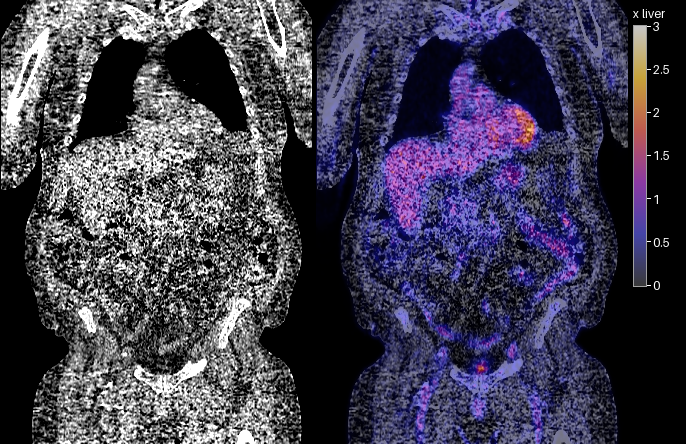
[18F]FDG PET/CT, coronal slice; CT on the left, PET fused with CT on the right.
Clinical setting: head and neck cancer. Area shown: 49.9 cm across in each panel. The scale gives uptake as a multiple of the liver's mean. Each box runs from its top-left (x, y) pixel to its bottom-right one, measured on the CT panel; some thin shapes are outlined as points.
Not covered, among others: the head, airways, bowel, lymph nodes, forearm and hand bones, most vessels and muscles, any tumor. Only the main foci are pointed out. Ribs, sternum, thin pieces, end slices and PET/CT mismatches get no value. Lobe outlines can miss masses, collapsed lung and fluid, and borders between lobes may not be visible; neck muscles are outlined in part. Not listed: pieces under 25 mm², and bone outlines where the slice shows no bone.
The plane lies in the front part of the trunk.
Gallbladder (110, 189) to (126, 210): about 0.3 x liver. Liver, (70, 141) to (195, 235), mean uptake on this slice 1.0 times the whole liver's mean. Lower lobe of the right lung at (70, 141) to (80, 151). Middle lobe of the right lung (77, 103) to (134, 141): about 0.2 x liver. The upper lobe of the left lung is at (163, 31) to (244, 132), about 0.1 x liver. Upper lobe of the right lung (86, 38) to (145, 105): about 0.1 x liver. Pancreas, (135, 193) to (162, 235) and (170, 177) to (193, 189), about 0.7 x liver. The stomach with its contents is at (200, 166) to (232, 194), about 0.3 x liver. Heart muscle, (171, 103) to (223, 147), about 1.0 x liver. Right atrium, (129, 106) to (152, 143), about 0.9 x liver. Left ventricle, (184, 108) to (217, 143), about 1.4 x liver. Right ventricle (150, 100) to (192, 147): about 1.0 x liver. Aorta (133, 67) to (157, 110): about 0.8 x liver. Left external iliac or femoral artery: (195, 341) to (199, 349). Right external iliac or femoral artery: (122, 347) to (128, 357). Left external iliac or femoral vein at (191, 347) to (198, 357). The right external iliac or femoral vein is at (124, 352) to (131, 364). The portal or splenic vein is at (159, 198) to (165, 206) and (177, 195) to (181, 197). The pulmonary artery is at (158, 84) to (178, 102), about 0.9 x liver. Left gluteus medius at (247, 336) to (251, 343). The left gluteus minimus is at (233, 318) to (245, 346), about 0.2 x liver. The left iliopsoas muscle is at (202, 311) to (234, 387), about 0.2 x liver. Right iliopsoas muscle (92, 325) to (118, 384): about 0.2 x liver. The left pubis is at outline (204, 358) (205, 365) (201, 370) (191, 377) (186, 377) (179, 381) (171, 392) (164, 392) (163, 378) (165, 375) (180, 371) (188, 362) (194, 363), about 0.6 x liver. Left iliac bone outline (241, 297) (248, 300) (248, 305) (237, 315) (225, 345) (219, 348) (219, 336) (222, 328) (229, 320) (233, 303): about 0.4 x liver. Right pubis, (134, 366) to (161, 393), about 0.5 x liver. Right iliac bone, (79, 306) to (94, 332), about 0.5 x liver. The left clavicle is at (164, 0) to (201, 27), about 0.5 x liver. Right clavicle, (124, 4) to (153, 31), about 0.6 x liver. The left femur is at (236, 428) to (254, 443), about 0.1 x liver. The left humerus is at (256, 0) to (285, 58), about 0.2 x liver. Right humerus, outline (47, 25) (47, 39) (42, 56) (14, 121) (7, 126) (5, 124) (5, 114) (24, 56), about 0.2 x liver. Right ribs: (119, 26) to (129, 39) and (104, 40) to (109, 44) and (91, 56) to (95, 62) and (85, 73) to (90, 81) and (79, 94) to (84, 102) and (73, 116) to (79, 122) and (65, 136) to (70, 144) and (65, 163) to (68, 172). The left ribs are at (187, 19) to (197, 28) and (211, 34) to (218, 39) and (225, 50) to (231, 56) and (230, 66) to (236, 72) and (239, 86) to (245, 94) and (246, 107) to (252, 115) and (252, 127) to (257, 137) and (255, 160) to (258, 169) and (257, 186) to (262, 194).